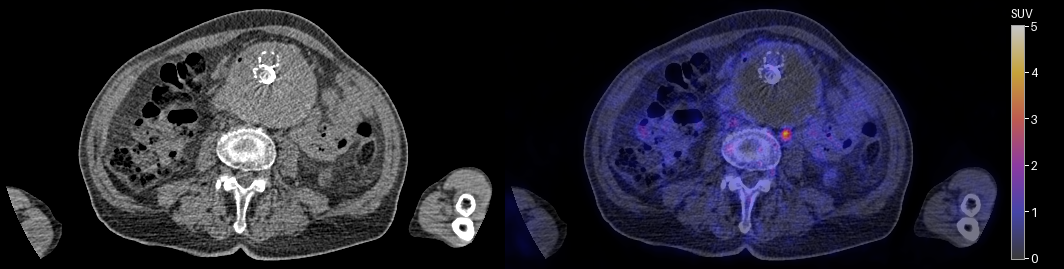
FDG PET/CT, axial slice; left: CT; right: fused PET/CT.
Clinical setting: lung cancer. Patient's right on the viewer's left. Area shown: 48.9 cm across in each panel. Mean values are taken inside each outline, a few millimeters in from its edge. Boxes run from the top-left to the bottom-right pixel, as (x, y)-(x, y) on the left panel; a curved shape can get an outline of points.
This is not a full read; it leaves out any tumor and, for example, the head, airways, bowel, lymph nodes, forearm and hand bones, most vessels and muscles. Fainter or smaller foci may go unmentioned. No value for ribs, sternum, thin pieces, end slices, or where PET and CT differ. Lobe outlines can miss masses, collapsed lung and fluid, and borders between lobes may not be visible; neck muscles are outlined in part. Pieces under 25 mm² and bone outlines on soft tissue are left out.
The slice passes through the abdomen.
Outlined structures:
Left paraspinal muscles: (250, 192)-(305, 238); mean SUV 0.4
Right paraspinal muscles: (175, 189)-(232, 235); mean SUV 0.4
Left psoas muscle: (279, 139)-(297, 175); mean SUV 0.5
Right psoas muscle: (196, 138)-(212, 171); mean SUV 0.4
Vertebrae (parts of two levels): (216, 129)-(275, 171) and (215, 176)-(225, 189) and outline (230, 178) (234, 178) (243, 189) (248, 189) (255, 181) (263, 184) (263, 191) (256, 191) (249, 198) (245, 228) (240, 232) (233, 226) (238, 211) (235, 195) (232, 189) (226, 191) (224, 188) (224, 182); mean SUV 1.0